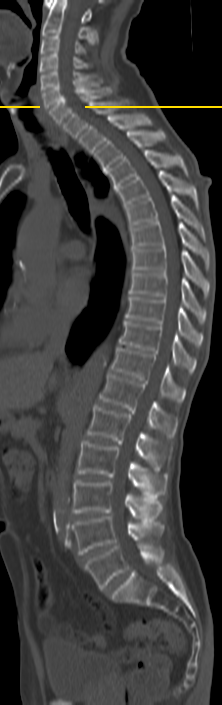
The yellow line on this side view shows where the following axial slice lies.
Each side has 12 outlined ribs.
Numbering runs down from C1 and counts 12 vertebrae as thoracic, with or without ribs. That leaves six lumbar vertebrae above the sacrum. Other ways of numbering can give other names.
The line runs through the body of C7.
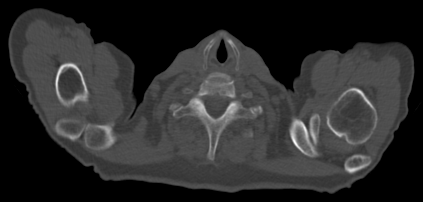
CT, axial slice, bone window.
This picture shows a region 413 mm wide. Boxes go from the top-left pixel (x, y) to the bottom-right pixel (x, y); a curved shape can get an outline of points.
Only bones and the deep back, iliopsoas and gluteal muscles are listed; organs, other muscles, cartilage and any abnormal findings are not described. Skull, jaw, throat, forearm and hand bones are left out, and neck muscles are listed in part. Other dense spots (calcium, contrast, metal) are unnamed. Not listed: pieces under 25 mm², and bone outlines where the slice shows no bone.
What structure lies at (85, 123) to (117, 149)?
Right clavicle.
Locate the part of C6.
At (208, 72) to (229, 79).
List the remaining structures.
Left humerus: (325, 87) to (377, 145)
Right scapula: (55, 114) to (85, 140)
Right humerus: (55, 62) to (88, 109)
Left deep back muscles (part): (219, 132) to (247, 160)
Left scapula: (345, 154) to (370, 174) and (307, 114) to (320, 150)
C7 vertebra: (196, 80) to (235, 97) and (241, 92) to (252, 97) and (182, 87) to (192, 93)
Left clavicle: (289, 117) to (320, 157)
Right 1st rib: (170, 104) to (179, 109)
Left 1st rib: (251, 106) to (262, 113)
Part of T1: outline (190, 101) (201, 101) (214, 120) (221, 117) (233, 101) (252, 107) (257, 116) (252, 119) (238, 117) (227, 123) (218, 135) (213, 159) (210, 159) (207, 156) (210, 137) (199, 117) (192, 114) (173, 116) (178, 107) (186, 106)
Part of T2: (245, 131) to (252, 136)
Right deep back muscles (part): (178, 121) to (204, 156)